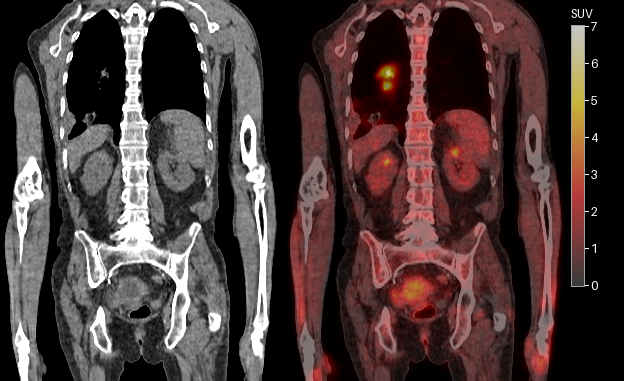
18F-FDG PET/CT, coronal slice; CT on the left, PET fused with CT on the right.
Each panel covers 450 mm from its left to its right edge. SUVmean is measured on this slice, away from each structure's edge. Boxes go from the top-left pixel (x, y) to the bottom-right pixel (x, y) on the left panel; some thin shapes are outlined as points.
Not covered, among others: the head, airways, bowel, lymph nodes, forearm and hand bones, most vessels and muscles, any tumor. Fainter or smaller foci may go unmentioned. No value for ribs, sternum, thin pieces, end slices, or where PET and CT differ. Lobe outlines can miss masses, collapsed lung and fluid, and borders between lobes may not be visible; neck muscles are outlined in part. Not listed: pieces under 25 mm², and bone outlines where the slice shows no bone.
The plane lies in the back part of the trunk.
Left kidney (157, 152) to (195, 190): SUVmean 1.7. Right kidney (80, 150) to (111, 192): SUVmean 1.8. Liver (68, 126) to (107, 172): SUVmean 1.4. The left lower lobe is at (142, 9) to (204, 123), SUVmean 0.3. The right lower lobe is at (66, 21) to (123, 144) and (71, 126) to (82, 138), SUVmean 0.4. Right upper lobe: (84, 13) to (113, 27). Spleen, (160, 109) to (204, 166), SUVmean 1.7. The left deep back muscles are at (138, 0) to (150, 8). The right deep back muscles are at (116, 0) to (132, 10), SUVmean 0.8. Left gluteus maximus, (202, 343) to (214, 367), SUVmean 0.6. Right gluteus maximus (60, 282) to (85, 369): SUVmean 0.7. Left gluteus medius (191, 231) to (220, 305): SUVmean 0.9. Right gluteus medius, (69, 238) to (85, 301), SUVmean 0.8. Left gluteus minimus at (190, 278) to (195, 292). Left psoas, (149, 167) to (162, 222), SUVmean 1.2. The left iliacus is at (171, 233) to (187, 249), SUVmean 0.8. Right psoas, (108, 161) to (118, 213), SUVmean 1.0. Left hip bone, outline (193, 221) (198, 223) (199, 228) (186, 257) (185, 292) (188, 303) (184, 315) (185, 329) (181, 339) (172, 348) (166, 348) (165, 338) (171, 326) (171, 308) (177, 288) (176, 282) (168, 273) (171, 253) (181, 253) (186, 249) (190, 241) (188, 231), SUVmean 1.1. Right ilium, (76, 229) to (103, 286), SUVmean 1.5. Right hip bone, (90, 308) to (110, 352), SUVmean 1.1. Sacrum (98, 242) to (169, 277): SUVmean 1.4. The left femur is at (208, 313) to (220, 331). The left humerus is at (240, 114) to (263, 183), SUVmean 0.5. Right humerus, (15, 156) to (42, 200), SUVmean 0.4. Left scapula outline (185, 0) (198, 4) (200, 8) (203, 9) (208, 22) (217, 23) (217, 29) (210, 33) (204, 13): SUVmean 1.0. The right scapula is at outline (78, 6) (79, 6) (79, 12) (78, 13) (77, 16) (76, 16) (75, 17) (75, 18) (71, 18) (70, 19) (70, 20) (68, 20) (67, 21) (67, 22) (66, 22) (64, 24) (64, 25) (61, 30) (61, 33) (60, 34) (60, 48) (59, 49) (59, 52) (57, 54) (57, 55) (52, 55) (52, 54) (50, 52) (50, 49) (51, 48) (52, 45) (55, 45) (56, 44) (56, 43) (58, 43) (59, 42) (59, 36) (60, 35) (60, 30) (61, 30) (62, 29) (62, 26) (63, 25) (63, 24) (66, 22) (67, 19) (68, 19) (69, 18) (69, 17) (72, 17) (73, 16) (74, 13) (75, 13) (76, 12) (76, 11) (78, 8), SUVmean 1.2. The vertebrae (parts of 14 levels) are at (127, 4) to (144, 12) and (119, 13) to (132, 22) and (135, 13) to (146, 29) and (127, 28) to (132, 29) and (124, 30) to (143, 48) and (125, 47) to (141, 63) and (125, 64) to (140, 76) and (125, 79) to (139, 91) and (123, 92) to (139, 106) and (119, 109) to (146, 125) and (119, 128) to (146, 144) and (119, 146) to (148, 164) and (123, 167) to (128, 181) and (135, 167) to (146, 185) and (121, 188) to (146, 207) and (116, 210) to (148, 228) and (109, 227) to (152, 245), SUVmean 1.9. Right ribs at (107, 9) to (118, 18) and (81, 11) to (98, 20) and (121, 26) to (124, 35) and (72, 32) to (79, 42) and (67, 51) to (72, 63) and (63, 71) to (66, 83) and (60, 96) to (63, 113) and (60, 128) to (63, 138) and (63, 150) to (66, 166) and (68, 184) to (70, 190). Left ribs: (162, 2) to (181, 8) and (148, 13) to (153, 20) and (189, 23) to (196, 33) and (144, 28) to (147, 35) and (196, 43) to (201, 52) and (200, 60) to (205, 72) and (203, 83) to (207, 97) and (206, 114) to (209, 130) and (208, 139) to (211, 149) and (205, 175) to (209, 185).
Increased uptake in or close to the left kidney lies at (168, 150) to (171, 153); peak SUV 4.4 in this picture.
Focal uptake in the right lung field, in or next to the right lower lobe, at (91, 64) to (111, 91): peak SUV 6.5 in this picture.
There is also increased uptake at (129, 285) to (133, 286) (peak SUV 4.1 in this picture).